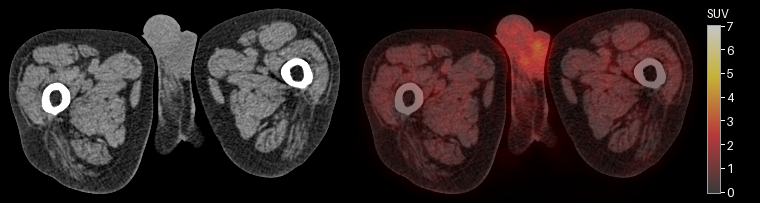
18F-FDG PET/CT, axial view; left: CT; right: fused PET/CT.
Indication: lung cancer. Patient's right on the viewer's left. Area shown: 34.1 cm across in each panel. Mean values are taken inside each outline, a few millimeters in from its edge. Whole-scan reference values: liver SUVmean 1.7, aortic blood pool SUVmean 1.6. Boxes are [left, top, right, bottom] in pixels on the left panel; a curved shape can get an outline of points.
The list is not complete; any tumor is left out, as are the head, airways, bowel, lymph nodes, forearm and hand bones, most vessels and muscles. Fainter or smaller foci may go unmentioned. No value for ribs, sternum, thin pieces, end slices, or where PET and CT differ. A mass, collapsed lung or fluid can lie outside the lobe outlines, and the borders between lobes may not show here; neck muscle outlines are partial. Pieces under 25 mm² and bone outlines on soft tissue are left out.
Level of the upper thighs, below the pelvic bones.
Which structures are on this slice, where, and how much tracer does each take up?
Outlined structures:
Left femur: [281, 58, 312, 87]; SUVmean 0.5
Right femur: [42, 82, 69, 114]; SUVmean 0.6